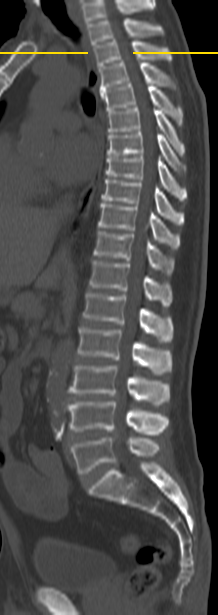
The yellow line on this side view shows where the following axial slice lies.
The line crosses the T3 vertebral body.
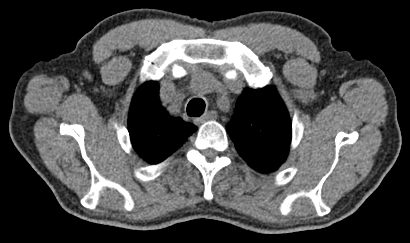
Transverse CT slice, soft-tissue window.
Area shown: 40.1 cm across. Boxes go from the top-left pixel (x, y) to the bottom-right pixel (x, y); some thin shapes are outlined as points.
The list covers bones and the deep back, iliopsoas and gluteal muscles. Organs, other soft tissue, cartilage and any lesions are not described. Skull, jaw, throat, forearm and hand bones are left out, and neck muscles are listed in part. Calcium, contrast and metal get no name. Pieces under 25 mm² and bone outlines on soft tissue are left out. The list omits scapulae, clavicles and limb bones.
Anatomy:
T3 vertebra: (195, 121) to (226, 151) and outline (191, 152) (199, 153) (209, 164) (218, 158) (230, 159) (230, 163) (221, 166) (211, 178) (210, 198) (204, 197) (206, 187) (203, 173) (187, 158)
Left 1st rib: (243, 48) to (271, 87)
Left 2nd rib: (292, 116) to (302, 147)
Left 3rd rib: (275, 168) to (294, 183)
Right 1st rib: (140, 45) to (163, 81)
Right 2nd rib: (118, 128) to (131, 152)
Right 3rd rib: (137, 162) to (163, 180)
Sternum: (178, 38) to (233, 64)
Left deep back muscles: (214, 170) to (245, 198)
Right deep back muscles: (167, 167) to (202, 197)